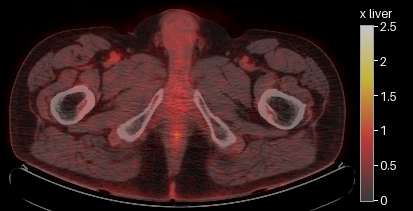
PET/CT with FDG, axial view; PET fused with CT.
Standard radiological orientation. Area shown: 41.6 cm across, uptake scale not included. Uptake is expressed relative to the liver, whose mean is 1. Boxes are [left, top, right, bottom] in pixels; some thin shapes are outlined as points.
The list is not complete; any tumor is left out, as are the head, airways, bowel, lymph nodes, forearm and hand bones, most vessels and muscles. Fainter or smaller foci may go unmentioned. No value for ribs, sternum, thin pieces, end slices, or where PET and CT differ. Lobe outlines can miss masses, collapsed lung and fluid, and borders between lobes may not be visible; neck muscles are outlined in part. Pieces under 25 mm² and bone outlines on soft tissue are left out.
The slice passes through the pelvis.
On this slice:
Left gluteus maximus: [209, 135, 312, 183]; about 0.2 x liver
Right gluteus maximus: [38, 129, 138, 179]; about 0.3 x liver
Left iliopsoas muscle: [256, 75, 274, 92]; about 0.3 x liver
Right iliopsoas muscle: [81, 68, 98, 87]; about 0.4 x liver
Left ischiopubic ramus and ischium: outline 195,90 209,111 235,136 232,143 220,147 213,140 210,128 193,100; about 0.2 x liver
Right ischiopubic ramus and ischium: outline 159,90 163,90 162,99 140,134 131,141 121,138 117,132 118,127 142,112; about 0.2 x liver
Left femur: [258, 89, 305, 129]; about 0.2 x liver
Right femur: [50, 85, 94, 124]; about 0.2 x liver